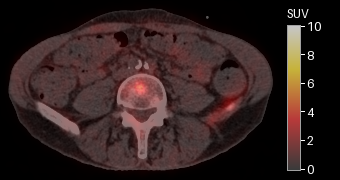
18F-FDG PET/CT, axial view; fused image.
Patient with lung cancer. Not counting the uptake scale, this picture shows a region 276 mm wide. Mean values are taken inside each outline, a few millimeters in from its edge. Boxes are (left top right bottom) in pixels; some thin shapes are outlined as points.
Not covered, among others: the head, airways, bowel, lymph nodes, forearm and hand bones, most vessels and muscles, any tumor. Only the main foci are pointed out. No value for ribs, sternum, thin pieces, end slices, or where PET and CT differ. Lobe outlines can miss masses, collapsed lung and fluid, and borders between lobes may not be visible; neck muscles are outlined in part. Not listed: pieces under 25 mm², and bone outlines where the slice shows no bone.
Level of the iliac crests.
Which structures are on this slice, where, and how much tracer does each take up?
Left common iliac artery: (144 59 157 70). The right common iliac artery is at (129 57 141 69). Right common iliac vein: (116 70 126 78). The left deep back muscles are at (152 124 209 167), SUVmean 0.6. Right deep back muscles (82 125 135 167): SUVmean 0.5. The left psoas is at (172 77 208 110), SUVmean 0.6. The right psoas is at (75 79 112 115), SUVmean 0.5. The left ilium is at (226 104 235 111). Right ilium outline 34,101 44,104 73,122 78,129 78,135 65,131 44,117 36,109: SUVmean 0.8. The vertebra is at (117 73 172 157), SUVmean 1.8.